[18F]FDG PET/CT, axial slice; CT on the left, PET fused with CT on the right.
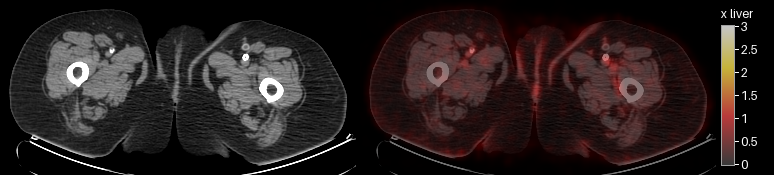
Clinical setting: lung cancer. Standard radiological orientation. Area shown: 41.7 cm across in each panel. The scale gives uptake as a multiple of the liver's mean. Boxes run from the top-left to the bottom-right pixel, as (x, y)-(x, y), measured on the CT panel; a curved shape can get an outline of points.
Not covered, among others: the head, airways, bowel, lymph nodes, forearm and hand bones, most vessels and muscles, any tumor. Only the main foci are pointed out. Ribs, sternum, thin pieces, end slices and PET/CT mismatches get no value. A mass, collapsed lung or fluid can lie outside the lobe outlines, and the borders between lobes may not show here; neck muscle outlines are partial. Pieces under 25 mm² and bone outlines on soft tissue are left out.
Upper thighs.
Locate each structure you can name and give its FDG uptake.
Left gluteus maximus, (258, 117)-(283, 143), mean uptake 0.3 times the liver's. Left femur (260, 77)-(283, 101): mean uptake 0.2 times the liver's. The right femur is at (67, 61)-(88, 85), mean uptake 0.3 times the liver's.